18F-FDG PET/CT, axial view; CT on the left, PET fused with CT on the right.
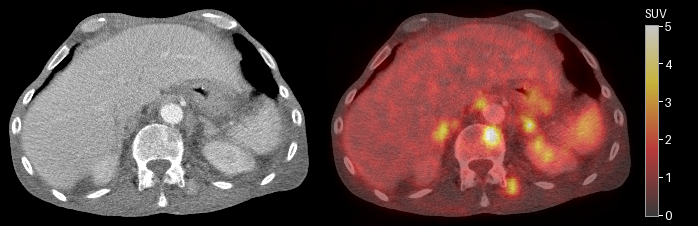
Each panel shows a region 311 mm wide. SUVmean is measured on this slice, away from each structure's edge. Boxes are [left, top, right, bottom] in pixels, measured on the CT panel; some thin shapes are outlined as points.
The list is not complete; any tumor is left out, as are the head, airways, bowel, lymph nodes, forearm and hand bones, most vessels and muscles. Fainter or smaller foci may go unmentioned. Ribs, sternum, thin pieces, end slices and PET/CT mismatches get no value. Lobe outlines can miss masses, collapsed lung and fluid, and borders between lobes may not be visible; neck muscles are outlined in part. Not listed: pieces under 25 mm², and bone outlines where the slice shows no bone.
Lower chest and upper abdomen.
Structures:
Left adrenal gland: [204, 121, 212, 134]
Right adrenal gland: [116, 124, 124, 151]
Left kidney: [204, 141, 252, 174]; SUVmean about 2.2, above the liver
Right kidney: [93, 156, 117, 183]
Liver: [22, 24, 235, 189]; SUVmean about 1.3
Left lower lobe: [243, 52, 277, 92]; SUVmean about 0.4, well below the liver
Left upper lobe: [239, 35, 255, 52]
Spleen: [226, 104, 277, 152]; SUVmean about 2.1, above the liver
Stomach: [192, 81, 238, 126]; SUVmean about 2.0; in or next to it: peak SUV 5.0 in this picture
Aorta: [161, 104, 183, 123]; SUVmean about 1.5, above the liver
Inferior vena cava: [116, 101, 140, 124]; SUVmean about 1.3, similar to the liver
Left deep back muscles: [170, 181, 231, 211]; SUVmean about 1.1
Right deep back muscles: [102, 187, 156, 211]; SUVmean about 0.7
Vertebrae (parts of two levels): [133, 124, 183, 189] and [164, 176, 175, 183] and [145, 178, 154, 186] and [158, 192, 166, 206]; SUVmean about 1.6 outside the focus
Right ribs: [48, 47, 68, 69] and [22, 90, 32, 103] and [12, 118, 20, 134] and [22, 158, 32, 174] and [89, 189, 109, 197] and [53, 190, 66, 200]
Left ribs: [261, 50, 274, 67] and [279, 87, 288, 97] and [293, 110, 300, 124] and [287, 144, 295, 160] and [261, 173, 274, 184] and [213, 182, 231, 188]
A focus of increased uptake lies in the spine, at [163, 128, 174, 142]; peak over SUV 5, where the scale ends.